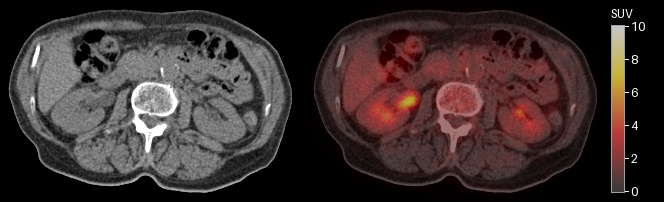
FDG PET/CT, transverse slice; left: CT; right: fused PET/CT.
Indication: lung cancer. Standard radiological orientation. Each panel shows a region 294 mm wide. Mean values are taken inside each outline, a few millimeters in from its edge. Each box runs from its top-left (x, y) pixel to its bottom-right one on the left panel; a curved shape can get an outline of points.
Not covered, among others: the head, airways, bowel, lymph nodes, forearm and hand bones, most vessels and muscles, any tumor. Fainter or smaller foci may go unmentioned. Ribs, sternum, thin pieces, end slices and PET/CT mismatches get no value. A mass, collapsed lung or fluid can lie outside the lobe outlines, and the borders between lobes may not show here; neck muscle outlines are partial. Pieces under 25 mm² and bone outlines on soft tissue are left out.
Abdomen.
| Structure | Location | Uptake |
|---|---|---|
| left kidney | (194, 98) to (243, 141) | SUVmean 2.2 |
| right kidney | (52, 87) to (103, 132) | SUVmean 2.8 |
| liver | (38, 36) to (80, 112) | SUVmean 1.8 |
| pancreas | (120, 51) to (145, 67) | SUVmean 1.5 |
| aorta | (161, 64) to (179, 78) | SUVmean 1.5 |
| inferior vena cava | (129, 71) to (149, 78) | - |
| left deep back muscles | (154, 138) to (214, 177) | SUVmean 0.7 |
| right deep back muscles | (78, 135) to (142, 171) | SUVmean 0.6 |
| left psoas | (180, 96) to (189, 126) | - |
| right psoas | (112, 91) to (126, 120) | SUVmean 1.0 |
| vertebra | (132, 82) to (177, 115) and outline (135, 118) (149, 130) (165, 125) (159, 135) (154, 135) (151, 138) (148, 150) (146, 150) (146, 135) (137, 130) | SUVmean 2.2 |
| right ribs | (33, 48) to (39, 63) and (30, 96) to (34, 107) | - |
On PET there is increased uptake at (211, 109) to (217, 116), in or next to the left kidney (peak SUV 4.8 in this picture). Increased uptake in or close to the right kidney lies at (70, 108) to (86, 120) and (92, 93) to (111, 109); highest among them: peak SUV 7.4 in this picture.